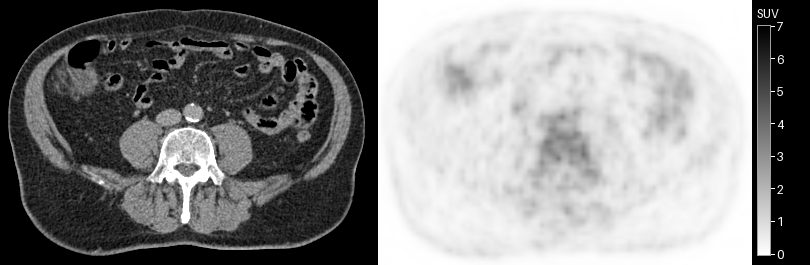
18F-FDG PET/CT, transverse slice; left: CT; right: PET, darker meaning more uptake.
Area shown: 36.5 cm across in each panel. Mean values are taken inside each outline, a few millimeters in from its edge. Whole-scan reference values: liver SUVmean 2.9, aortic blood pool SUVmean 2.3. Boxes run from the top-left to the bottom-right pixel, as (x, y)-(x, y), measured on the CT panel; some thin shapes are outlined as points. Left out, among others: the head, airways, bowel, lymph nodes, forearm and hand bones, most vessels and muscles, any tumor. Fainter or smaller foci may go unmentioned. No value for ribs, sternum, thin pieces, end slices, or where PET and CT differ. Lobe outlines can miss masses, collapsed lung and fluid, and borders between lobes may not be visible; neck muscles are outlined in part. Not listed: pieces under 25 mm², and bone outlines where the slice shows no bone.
Level of the iliac crests.
Structures:
- Aorta: (184, 104)-(203, 120)
- Inferior vena cava: (156, 109)-(180, 125); SUVmean 2.1, below the liver
- Left deep back muscles: (193, 186)-(249, 231); SUVmean 1.0
- Right deep back muscles: (124, 186)-(180, 230); SUVmean 1.1
- Left psoas: (214, 123)-(250, 171); SUVmean 0.9
- Right psoas: (122, 120)-(160, 166); SUVmean 1.0
- Right ilium: (82, 166)-(104, 183)
- Vertebra: outline (184, 127) (192, 127) (207, 135) (213, 159) (223, 174) (220, 183) (208, 176) (190, 187) (187, 201) (189, 219) (186, 222) (182, 222) (184, 192) (177, 178) (168, 180) (162, 177) (160, 182) (153, 182) (148, 177) (159, 162) (165, 138); SUVmean 2.8